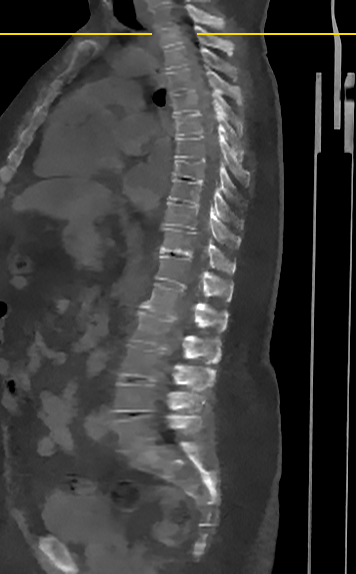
The yellow line on this side view shows where the following axial slice lies.
The line crosses the T2 vertebral body.
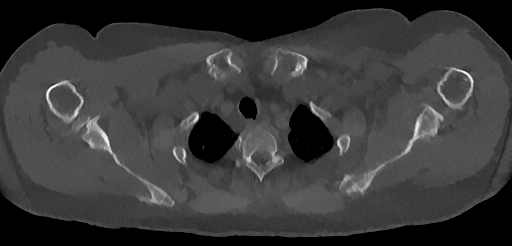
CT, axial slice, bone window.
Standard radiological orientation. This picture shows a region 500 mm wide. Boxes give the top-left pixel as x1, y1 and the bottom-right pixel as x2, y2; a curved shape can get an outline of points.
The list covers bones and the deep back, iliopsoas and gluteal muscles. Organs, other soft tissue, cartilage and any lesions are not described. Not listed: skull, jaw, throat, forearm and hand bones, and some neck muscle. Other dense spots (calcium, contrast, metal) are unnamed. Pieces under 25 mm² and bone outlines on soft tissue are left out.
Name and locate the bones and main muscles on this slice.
[{"structure": "T2", "location": "x1=238 y1=129 x2=283 y2=183"}, {"structure": "left rib 1", "location": "x1=310 y1=102 x2=330 y2=120"}, {"structure": "left rib 2", "location": "x1=338 y1=133 x2=350 y2=154"}, {"structure": "right rib 1", "location": "x1=180 y1=110 x2=199 y2=129"}, {"structure": "right rib 2", "location": "x1=172 y1=146 x2=183 y2=163 and x1=234 y1=137 x2=241 y2=148"}, {"structure": "left clavicle", "location": "x1=272 y1=48 x2=306 y2=76"}, {"structure": "right clavicle", "location": "x1=209 y1=48 x2=240 y2=77"}, {"structure": "left humerus", "location": "x1=439 y1=66 x2=475 y2=108"}, {"structure": "right humerus", "location": "x1=44 y1=80 x2=88 y2=130"}, {"structure": "left scapula", "location": "outline 428,106 438,109 443,117 438,121 435,136 414,143 403,159 385,166 361,193 345,193 341,186 348,175 374,171 404,153 416,121"}, {"structure": "right scapula", "location": "outline 95,117 120,163 162,189 171,198 172,205 161,205 150,199 149,189 139,179 127,173 105,151 90,148 83,134 87,121"}, {"structure": "left paraspinal muscles", "location": "x1=268 y1=172 x2=299 y2=198"}, {"structure": "right paraspinal muscles", "location": "x1=221 y1=169 x2=257 y2=200"}]